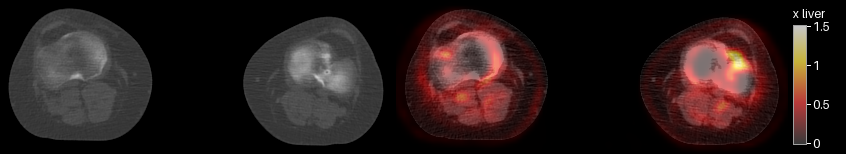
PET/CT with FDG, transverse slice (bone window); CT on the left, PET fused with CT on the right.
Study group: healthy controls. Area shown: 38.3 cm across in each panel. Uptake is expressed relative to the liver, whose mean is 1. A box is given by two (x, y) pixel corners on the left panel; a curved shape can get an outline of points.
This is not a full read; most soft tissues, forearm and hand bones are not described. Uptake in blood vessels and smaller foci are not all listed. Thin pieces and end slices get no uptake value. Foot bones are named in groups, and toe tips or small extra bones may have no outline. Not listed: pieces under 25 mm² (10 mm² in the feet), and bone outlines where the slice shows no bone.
At or near the knees.
Left tibia, (287, 41)-(354, 94), about 0.2 x liver outside the focus. Right tibia (38, 32)-(107, 87): about 0.2 x liver.
A focus of increased uptake lies at the edge of the left tibia, at (331, 51)-(351, 69); up to 1.3 x liver. Blood vessels and other physiologic uptake can look like this, as can disease.